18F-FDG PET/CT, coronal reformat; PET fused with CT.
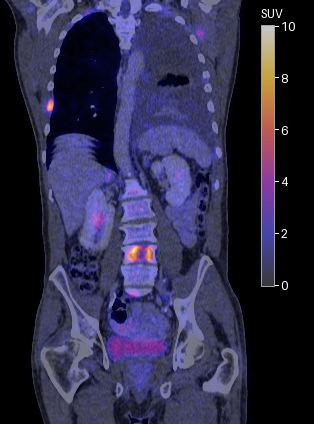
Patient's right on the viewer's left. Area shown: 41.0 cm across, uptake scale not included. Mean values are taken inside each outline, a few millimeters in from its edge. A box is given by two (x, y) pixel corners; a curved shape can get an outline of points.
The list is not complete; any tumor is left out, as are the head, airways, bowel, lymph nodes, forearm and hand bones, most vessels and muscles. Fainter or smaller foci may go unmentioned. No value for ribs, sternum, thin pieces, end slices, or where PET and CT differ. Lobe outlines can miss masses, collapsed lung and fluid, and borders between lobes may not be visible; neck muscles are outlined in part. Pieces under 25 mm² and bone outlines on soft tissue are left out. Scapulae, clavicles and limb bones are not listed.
The plane lies in the back part of the trunk.
On this slice:
Left adrenal gland: (142, 154)-(150, 166)
Right adrenal gland: (107, 174)-(113, 181)
Left kidney: (151, 154)-(191, 205); SUVmean 1.8
Right kidney: (79, 188)-(114, 250); SUVmean 1.8
Liver: (48, 156)-(106, 235); SUVmean 1.3
Left lower lobe: (158, 79)-(167, 85)
Right lower lobe: (46, 64)-(118, 170); SUVmean 0.5
Left upper lobe: (165, 73)-(187, 85)
Right upper lobe: (54, 13)-(120, 95); SUVmean 0.4
Spleen: (138, 126)-(211, 168); SUVmean 1.5
Aorta: (113, 51)-(144, 173); SUVmean 1.3
Left iliac or femoral vein: (155, 280)-(167, 297)
Right iliac or femoral vein: (110, 283)-(115, 292)
Left gluteus medius: (199, 266)-(234, 344); SUVmean 0.7
Right gluteus medius: (37, 285)-(59, 346); SUVmean 0.7
Left gluteus minimus: outline (196, 298) (199, 298) (207, 322) (214, 332) (215, 344) (212, 344) (207, 339) (197, 320) (196, 311) (194, 310); SUVmean 0.6
Right gluteus minimus: outline (60, 298) (65, 300) (68, 309) (71, 311) (72, 322) (68, 328) (67, 335) (53, 342) (48, 342) (62, 322) (63, 310); SUVmean 0.6
Left iliopsoas: outline (154, 199) (159, 204) (179, 244) (179, 265) (176, 268) (176, 273) (182, 276) (190, 266) (195, 265) (195, 280) (183, 295) (177, 295) (173, 278) (161, 260) (159, 236) (156, 232) (158, 216) (153, 209); SUVmean 0.6
Right iliopsoas: outline (116, 212) (120, 212) (120, 217) (117, 221) (118, 230) (120, 231) (118, 269) (109, 288) (101, 298) (100, 307) (95, 316) (90, 316) (74, 299) (72, 287) (79, 295) (91, 296) (99, 292) (101, 288) (102, 257) (111, 239); SUVmean 0.7
Left hip bone: outline (204, 255) (209, 257) (212, 264) (208, 266) (193, 300) (193, 316) (203, 340) (189, 349) (189, 354) (193, 358) (191, 365) (184, 369) (177, 367) (174, 370) (172, 355) (174, 354) (179, 325) (176, 311) (174, 310) (174, 300) (176, 298) (186, 298) (190, 294) (197, 280) (198, 268) and (158, 381)-(170, 397); SUVmean 0.9
Right hip bone: outline (59, 265) (65, 274) (68, 290) (74, 301) (87, 315) (97, 321) (98, 333) (100, 334) (108, 362) (106, 369) (100, 354) (95, 350) (90, 350) (80, 342) (76, 342) (71, 337) (71, 310) (55, 283) (49, 279) (50, 274) and (115, 383)-(122, 397); SUVmean 0.9
Sacrum: (125, 287)-(150, 295)
Vertebrae (parts of 10 levels): (110, 0)-(120, 3) and (129, 0)-(140, 3) and (99, 0)-(118, 12) and (130, 2)-(140, 12) and (115, 17)-(133, 33) and (118, 34)-(131, 44) and (122, 47)-(128, 48) and (123, 180)-(145, 196) and (121, 199)-(154, 220) and (119, 221)-(156, 243) and (121, 246)-(156, 262) and (121, 265)-(157, 284); SUVmean 2.0 away from the foci
Right ribs: (72, 15)-(81, 22) and (108, 17)-(114, 23) and (60, 32)-(65, 38) and (54, 49)-(59, 57) and (50, 66)-(54, 72) and (48, 83)-(53, 89) and (48, 103)-(52, 110) and (44, 124)-(48, 134) and (43, 150)-(44, 162) and (48, 189)-(52, 200)
Left ribs: (145, 4)-(161, 10) and (176, 17)-(183, 23) and (135, 19)-(139, 25) and (190, 36)-(196, 44) and (198, 54)-(203, 63) and (203, 71)-(207, 78) and (205, 84)-(211, 91) and (208, 101)-(212, 112) and (212, 122)-(217, 132) and (216, 148)-(220, 157) and (215, 180)-(218, 188)
Increased uptake in or close to the right kidney lies at (94, 216)-(100, 222); peak SUV 4.2 in this picture.
Focal uptake in the spine, at (127, 246)-(140, 262): peak SUV 9.1 in this picture. There is a focus of increased uptake in the spine (peak SUV 8.1 in this picture), at (143, 246)-(152, 262). Focal uptake at the edge of a right rib, at (44, 99)-(53, 112): peak SUV 7.4 in this picture. Focal uptake in the sacrum, at (130, 293)-(134, 295): peak SUV 4.6 in this picture. Focal uptake in the chest, left of the midline, at (196, 30)-(203, 37): peak SUV 4.1 in this picture. A focus of increased uptake lies in the lower neck, right of the midline, next to the right upper lobe, at (84, 11)-(89, 14); peak SUV 3.2 in this picture.
There is increased uptake at (112, 343)-(118, 350) (peak SUV 4.5 in this picture).